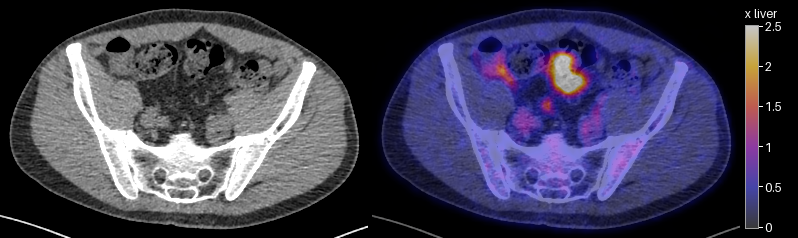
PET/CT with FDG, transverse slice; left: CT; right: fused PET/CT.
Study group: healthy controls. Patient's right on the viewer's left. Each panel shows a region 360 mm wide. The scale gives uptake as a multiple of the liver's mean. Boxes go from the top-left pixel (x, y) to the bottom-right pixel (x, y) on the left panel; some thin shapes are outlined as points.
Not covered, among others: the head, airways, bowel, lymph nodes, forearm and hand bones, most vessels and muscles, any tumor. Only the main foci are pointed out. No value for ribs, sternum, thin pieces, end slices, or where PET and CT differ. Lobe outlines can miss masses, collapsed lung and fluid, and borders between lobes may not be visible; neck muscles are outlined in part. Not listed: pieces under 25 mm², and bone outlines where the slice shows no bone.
Pelvis.
[{"structure": "right iliac artery", "location": "(147, 107) to (157, 115)"}, {"structure": "left iliac vein", "location": "(213, 114) to (230, 132)", "uptake": "about 0.8 x liver"}, {"structure": "right iliac vein", "location": "(141, 111) to (155, 126)"}, {"structure": "left paraspinal muscles", "location": "(190, 202) to (214, 212)"}, {"structure": "right paraspinal muscles", "location": "(142, 194) to (174, 210)", "uptake": "about 0.3 x liver"}, {"structure": "left gluteus maximus", "location": "outline (335, 151) (337, 160) (332, 169) (311, 186) (257, 209) (246, 212) (230, 210) (231, 205) (258, 185) (291, 176)", "uptake": "about 0.2 x liver"}, {"structure": "right gluteus maximus", "location": "outline (44, 148) (60, 151) (82, 167) (100, 174) (117, 191) (120, 203) (108, 203) (76, 183) (54, 166)", "uptake": "about 0.3 x liver"}, {"structure": "left gluteus medius", "location": "outline (328, 85) (334, 85) (340, 94) (341, 138) (337, 150) (258, 177) (262, 165) (312, 123)", "uptake": "about 0.3 x liver"}, {"structure": "right gluteus medius", "location": "(31, 73) to (106, 170)", "uptake": "about 0.3 x liver"}, {"structure": "left gluteus minimus", "location": "outline (315, 74) (326, 84) (311, 120) (289, 140) (279, 141) (298, 118) (308, 82)", "uptake": "about 0.3 x liver"}, {"structure": "right gluteus minimus", "location": "outline (61, 59) (69, 71) (73, 100) (89, 130) (68, 115) (59, 98) (56, 67)", "uptake": "about 0.4 x liver"}, {"structure": "left iliopsoas muscle", "location": "(227, 68) to (301, 133)", "uptake": "about 0.4 x liver"}, {"structure": "right iliopsoas muscle", "location": "(87, 62) to (140, 127)", "uptake": "about 0.3 x liver"}, {"structure": "left iliac bone", "location": "outline (305, 61) (312, 62) (315, 70) (307, 82) (297, 118) (270, 145) (237, 197) (227, 200) (225, 191) (241, 149) (239, 137) (261, 133) (273, 124) (298, 84)", "uptake": "about 0.6 x liver"}, {"structure": "right iliac bone", "location": "outline (71, 44) (80, 44) (93, 106) (108, 127) (124, 131) (124, 155) (137, 187) (134, 200) (124, 197) (114, 183) (98, 136) (76, 101) (73, 71) (65, 50)", "uptake": "about 0.5 x liver"}, {"structure": "sacrum", "location": "(124, 134) to (239, 202)", "uptake": "about 0.5 x liver"}]
There is also increased uptake at (180, 55) to (211, 92) (peak above the display maximum of 2.5 x liver).